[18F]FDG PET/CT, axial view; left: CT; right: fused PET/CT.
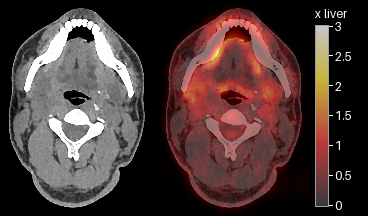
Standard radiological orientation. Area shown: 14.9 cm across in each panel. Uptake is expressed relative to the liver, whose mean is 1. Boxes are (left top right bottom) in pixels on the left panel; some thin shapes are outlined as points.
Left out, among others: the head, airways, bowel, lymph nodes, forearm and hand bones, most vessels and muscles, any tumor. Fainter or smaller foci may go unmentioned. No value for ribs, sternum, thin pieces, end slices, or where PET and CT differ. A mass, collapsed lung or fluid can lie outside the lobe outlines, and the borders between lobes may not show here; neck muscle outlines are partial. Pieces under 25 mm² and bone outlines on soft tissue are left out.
Level of the middle cervical spine.
| Structure | Location | Uptake |
|---|---|---|
| cervical vertebra | (65 109 86 125) and outline 49,121 58,124 64,137 72,142 80,141 90,129 99,126 104,128 100,134 88,138 78,147 78,160 75,161 74,158 68,157 64,141 49,128 | mean uptake 0.8 times the liver's |
There is a focus of increased uptake at the level of the middle of the neck, over 4 cm in front of the spine (peak uptake 2.2 times the liver's mean), at (50 36 75 67). Focal uptake at the level of the middle of the neck, over 4 cm in front of the spine, at (96 60 102 72): peak uptake 1.7 times the liver's mean. Focal uptake at the level of the middle of the neck, near the midline, in front of the spine, at (62 86 69 92): peak uptake 1.6 times the liver's mean. There is a focus of increased uptake at the level of the middle of the neck, left of the midline, in front of the spine (peak uptake 1.5 times the liver's mean), at (108 88 114 96). A focus of increased uptake lies at the level of the middle of the neck, far right of the midline, at (30 94 37 101); peak uptake 1.5 times the liver's mean.